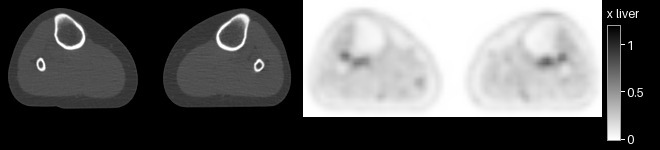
FDG PET/CT, transverse slice (bone window); left: CT; right: PET, darker meaning more uptake.
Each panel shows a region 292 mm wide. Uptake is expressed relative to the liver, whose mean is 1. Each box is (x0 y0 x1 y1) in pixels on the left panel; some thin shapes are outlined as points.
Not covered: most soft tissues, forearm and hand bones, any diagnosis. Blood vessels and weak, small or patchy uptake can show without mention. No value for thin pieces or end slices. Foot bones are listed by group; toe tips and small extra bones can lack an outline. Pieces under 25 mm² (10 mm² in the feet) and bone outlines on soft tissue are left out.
Lower legs.
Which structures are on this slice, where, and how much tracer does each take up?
The left fibula is at (253 58 264 72). Right fibula at (36 57 45 71). The left tibia is at (216 13 249 52), mean uptake 0.1 times the liver's. Right tibia, (54 13 85 50), mean uptake 0.1 times the liver's.